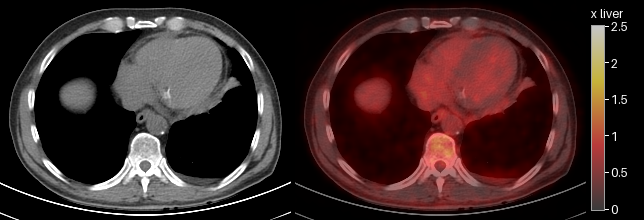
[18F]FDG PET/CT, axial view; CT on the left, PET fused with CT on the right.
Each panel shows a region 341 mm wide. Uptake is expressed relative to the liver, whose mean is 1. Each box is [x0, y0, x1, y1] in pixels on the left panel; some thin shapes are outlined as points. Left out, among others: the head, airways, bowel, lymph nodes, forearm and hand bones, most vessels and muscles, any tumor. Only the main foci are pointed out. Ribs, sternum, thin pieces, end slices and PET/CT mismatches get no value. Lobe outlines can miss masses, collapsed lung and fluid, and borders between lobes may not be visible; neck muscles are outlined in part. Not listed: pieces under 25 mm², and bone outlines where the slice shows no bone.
Level of the lung bases and upper abdomen.
| Structure | Location | Uptake |
|---|---|---|
| liver | [62, 82, 92, 106] | - |
| left lower lobe | [166, 88, 257, 181] | mean uptake 0.3 times the liver's |
| right lower lobe | [35, 72, 135, 183] | mean uptake 0.2 times the liver's |
| right middle lobe | [45, 31, 138, 82] | mean uptake 0.2 times the liver's |
| left upper lobe | [228, 48, 254, 90] | - |
| myocardium | outline 195,38 206,38 217,46 222,58 221,76 213,93 200,108 191,112 180,112 170,108 160,97 155,82 171,56 | mean uptake 0.5 times the liver's |
| right atrium | [114, 64, 152, 106] | mean uptake 0.8 times the liver's |
| left ventricle | [163, 44, 216, 104] | mean uptake 0.7 times the liver's |
| right ventricle | [131, 34, 194, 84] | mean uptake 0.7 times the liver's |
| aorta | [146, 114, 167, 133] | mean uptake 0.7 times the liver's |
| inferior vena cava | [122, 100, 142, 110] | - |
| left deep back muscles | [148, 179, 189, 199] | mean uptake 0.3 times the liver's |
| right deep back muscles | [108, 180, 141, 197] | mean uptake 0.3 times the liver's |
| sternum | [131, 21, 156, 27] | - |
| vertebrae (parts of two levels) | [123, 133, 166, 183] and [141, 177, 148, 190] | mean uptake 1.1 times the liver's |
| right ribs | [40, 51, 53, 72] and [29, 91, 33, 109] and [31, 126, 38, 142] and outline 127,159 130,166 119,181 105,188 93,188 119,173 and [44, 160, 66, 182] | - |
| left ribs | [242, 51, 253, 70] and [257, 94, 262, 114] and [251, 131, 258, 150] and outline 162,159 164,159 166,166 171,172 187,186 178,185 169,179 160,166 and [211, 165, 245, 189] | - |